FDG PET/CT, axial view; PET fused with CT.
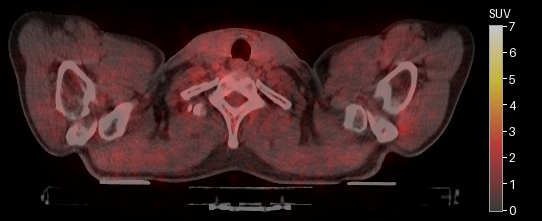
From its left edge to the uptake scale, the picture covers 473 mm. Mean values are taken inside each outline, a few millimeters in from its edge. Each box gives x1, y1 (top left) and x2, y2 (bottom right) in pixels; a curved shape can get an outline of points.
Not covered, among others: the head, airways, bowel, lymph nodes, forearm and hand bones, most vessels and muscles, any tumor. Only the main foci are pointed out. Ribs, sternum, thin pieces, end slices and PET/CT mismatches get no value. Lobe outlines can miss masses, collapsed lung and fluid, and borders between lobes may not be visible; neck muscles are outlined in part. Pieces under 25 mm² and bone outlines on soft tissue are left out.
Level of the thoracic inlet.
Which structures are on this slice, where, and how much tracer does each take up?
The left lobe of the thyroid is at x1=250 y1=42 x2=269 y2=65, mean SUV 1.7. The right lobe of the thyroid is at x1=218 y1=41 x2=232 y2=57. Left paraspinal muscles x1=241 y1=115 x2=269 y2=147: mean SUV 0.9. The right paraspinal muscles are at x1=196 y1=112 x2=225 y2=144, mean SUV 0.7. Left clavicle x1=343 y1=105 x2=367 y2=130: mean SUV 0.6. Right clavicle x1=98 y1=102 x2=133 y2=138: mean SUV 0.5. Left humerus, x1=371 y1=61 x2=417 y2=116, mean SUV 0.7. Right humerus, x1=56 y1=60 x2=96 y2=121, mean SUV 0.8. Left scapula x1=364 y1=101 x2=396 y2=142: mean SUV 0.7. Right scapula x1=67 y1=116 x2=98 y2=145: mean SUV 0.7. The vertebrae (parts of two levels) are at outline 227,76 234,81 253,81 256,93 266,104 248,110 241,117 236,125 235,147 228,146 230,136 224,114 208,99 208,94 and x1=193 y1=104 x2=204 y2=113, mean SUV 1.4. Right rib at x1=181 y1=80 x2=214 y2=99. Left rib: x1=257 y1=81 x2=290 y2=108.